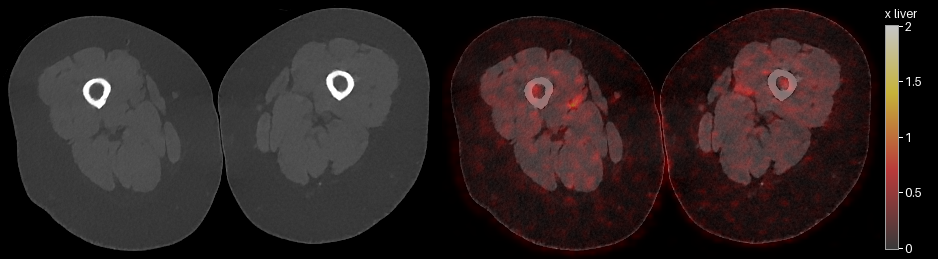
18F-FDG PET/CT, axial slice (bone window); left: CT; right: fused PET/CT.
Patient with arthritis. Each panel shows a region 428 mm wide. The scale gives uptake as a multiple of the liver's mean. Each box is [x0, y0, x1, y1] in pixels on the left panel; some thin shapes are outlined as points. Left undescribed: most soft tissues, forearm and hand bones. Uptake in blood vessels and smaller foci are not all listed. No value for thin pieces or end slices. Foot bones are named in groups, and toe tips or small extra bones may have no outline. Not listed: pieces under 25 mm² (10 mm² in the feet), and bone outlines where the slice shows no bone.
Thighs.
| Structure | Location | Uptake |
|---|---|---|
| left femur | [326, 68, 355, 99] | about 0.3 x liver |
| right femur | [82, 76, 110, 109] | about 0.3 x liver |